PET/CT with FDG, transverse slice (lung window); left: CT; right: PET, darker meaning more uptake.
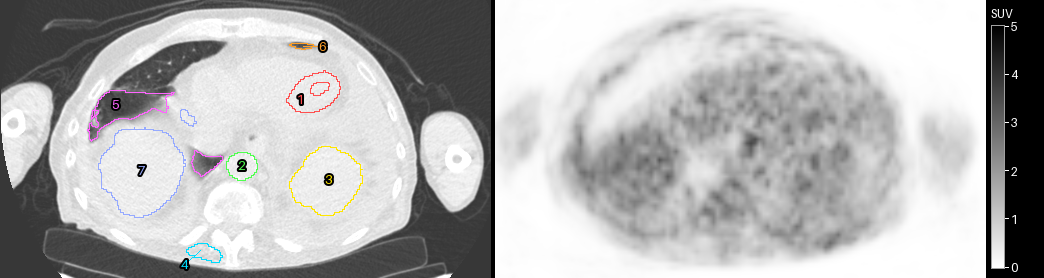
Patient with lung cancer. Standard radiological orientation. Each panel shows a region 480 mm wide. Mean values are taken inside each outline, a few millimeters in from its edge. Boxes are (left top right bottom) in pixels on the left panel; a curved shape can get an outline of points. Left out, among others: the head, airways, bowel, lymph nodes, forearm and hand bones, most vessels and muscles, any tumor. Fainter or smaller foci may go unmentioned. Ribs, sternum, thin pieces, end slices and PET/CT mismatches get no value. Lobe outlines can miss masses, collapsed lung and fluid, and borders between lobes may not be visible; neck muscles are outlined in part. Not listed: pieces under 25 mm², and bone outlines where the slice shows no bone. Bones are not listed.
Level of the lung bases and upper abdomen.
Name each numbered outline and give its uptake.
1: heart muscle, mean SUV 1.7
2: aorta, mean SUV 1.7
3: spleen, mean SUV 2.0
4: right paraspinal muscles, mean SUV 0.8
5: lower lobe of the right lung, mean SUV 0.4
6: upper lobe of the left lung
7: liver, mean SUV 2.2
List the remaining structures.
Middle lobe of the right lung: (111 41 227 92); mean SUV 0.3
Left ventricle: (311 83 328 94)
Right ventricle: (224 58 322 109); mean SUV 1.7
IVC: (194 121 231 152); mean SUV 1.7
Left paraspinal muscles: (240 243 285 266); mean SUV 0.8